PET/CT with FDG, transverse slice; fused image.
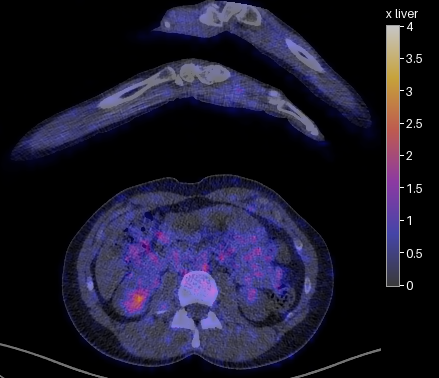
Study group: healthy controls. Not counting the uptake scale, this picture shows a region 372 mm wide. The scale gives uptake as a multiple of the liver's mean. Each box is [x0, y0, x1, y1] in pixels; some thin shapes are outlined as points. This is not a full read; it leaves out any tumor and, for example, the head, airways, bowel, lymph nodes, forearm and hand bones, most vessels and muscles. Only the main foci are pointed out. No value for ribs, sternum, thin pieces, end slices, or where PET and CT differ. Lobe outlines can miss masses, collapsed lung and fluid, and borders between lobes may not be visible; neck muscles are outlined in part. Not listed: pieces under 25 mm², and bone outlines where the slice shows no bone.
Abdomen.
Left kidney: [239, 288, 270, 321]. The right kidney is at [112, 273, 152, 316]. The liver is at [95, 213, 135, 299]. Aorta: [195, 253, 209, 267]. IVC: [170, 260, 184, 270]. Left paraspinal muscles, [204, 321, 271, 357], about 0.3 x liver. Right paraspinal muscles [121, 320, 190, 356]: about 0.2 x liver. Left psoas muscle [217, 274, 236, 311]: about 0.2 x liver. Right psoas muscle, [154, 272, 177, 308], about 0.4 x liver. Vertebrae (parts of two levels) [178, 271, 216, 305] and [172, 309, 186, 327] and [207, 311, 220, 328] and [181, 317, 193, 328] and [201, 318, 214, 328] and [192, 332, 199, 347]: about 0.9 x liver. Left rib at [304, 278, 310, 291].
Increased uptake in or close to the right kidney lies at [134, 295, 142, 306]; up to 2.9 x liver.